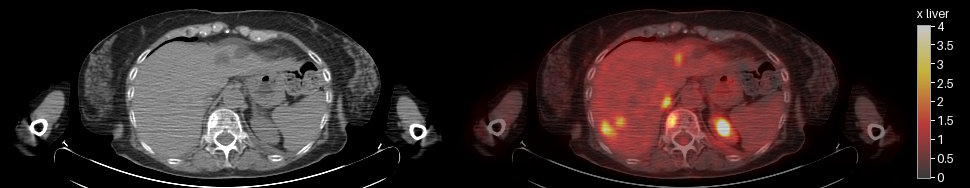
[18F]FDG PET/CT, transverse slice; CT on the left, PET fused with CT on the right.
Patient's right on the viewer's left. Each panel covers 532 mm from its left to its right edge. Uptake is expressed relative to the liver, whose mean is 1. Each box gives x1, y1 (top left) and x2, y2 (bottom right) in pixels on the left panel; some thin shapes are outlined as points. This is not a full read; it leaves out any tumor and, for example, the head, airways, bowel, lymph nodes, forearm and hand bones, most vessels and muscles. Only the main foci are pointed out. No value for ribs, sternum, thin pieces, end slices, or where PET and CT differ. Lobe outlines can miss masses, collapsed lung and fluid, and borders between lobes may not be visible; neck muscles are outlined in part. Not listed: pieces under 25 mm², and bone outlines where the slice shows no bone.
Abdominal level.
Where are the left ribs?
At x1=309 y1=52 x2=320 y2=63 and x1=324 y1=69 x2=329 y2=81 and x1=326 y1=92 x2=331 y2=101 and x1=321 y1=115 x2=326 y2=127 and x1=242 y1=136 x2=249 y2=143 and x1=298 y1=143 x2=311 y2=153 and x1=269 y1=156 x2=281 y2=160.
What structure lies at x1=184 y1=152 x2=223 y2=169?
Right paraspinal muscles, about 0.6 x liver.
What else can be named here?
Liver: x1=134 y1=42 x2=284 y2=155; mean uptake on this slice 1.0 times the whole liver's mean
Aorta: x1=222 y1=88 x2=243 y2=106; about 0.8 x liver
Stomach with its contents: x1=247 y1=68 x2=285 y2=106; about 0.9 x liver
Vertebra: x1=206 y1=109 x2=244 y2=166; about 0.8 x liver outside the focus
Left adrenal: x1=252 y1=102 x2=256 y2=113
Spleen: x1=272 y1=91 x2=325 y2=150; about 0.8 x liver
Left humerus: x1=410 y1=124 x2=426 y2=139
Right ribs: x1=138 y1=51 x2=148 y2=62 and x1=130 y1=68 x2=136 y2=79 and x1=128 y1=88 x2=133 y2=99 and x1=130 y1=112 x2=134 y2=126 and x1=202 y1=137 x2=206 y2=144 and x1=142 y1=142 x2=152 y2=152 and x1=169 y1=159 x2=180 y2=163
Left paraspinal muscles: x1=231 y1=150 x2=271 y2=169; about 0.4 x liver
Left kidney: x1=250 y1=116 x2=278 y2=142; above the display maximum of 4 x liver
Middle lobe of the right lung: x1=177 y1=37 x2=187 y2=40
IVC: x1=207 y1=86 x2=219 y2=101
Right humerus: x1=29 y1=119 x2=47 y2=134; about 0.2 x liver
Increased uptake in or close to the left kidney lies at x1=257 y1=118 x2=273 y2=136; peak above the display maximum of 4 x liver.
There is a focus of increased uptake in the spine (up to 2.9 x liver), at x1=210 y1=115 x2=217 y2=126.
There is also increased uptake at x1=143 y1=121 x2=156 y2=135, x1=203 y1=96 x2=212 y2=107, x1=158 y1=117 x2=165 y2=125 and x1=217 y1=54 x2=222 y2=62 (highest among them: up to 3.7 x liver).